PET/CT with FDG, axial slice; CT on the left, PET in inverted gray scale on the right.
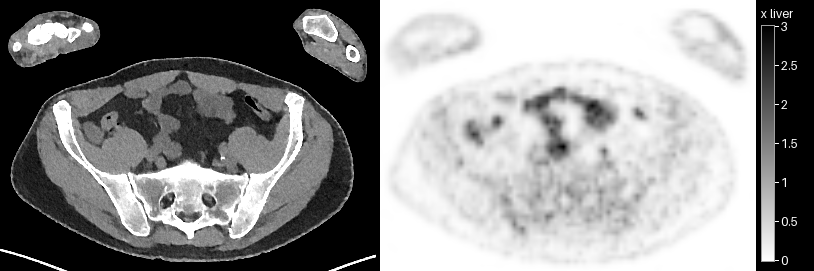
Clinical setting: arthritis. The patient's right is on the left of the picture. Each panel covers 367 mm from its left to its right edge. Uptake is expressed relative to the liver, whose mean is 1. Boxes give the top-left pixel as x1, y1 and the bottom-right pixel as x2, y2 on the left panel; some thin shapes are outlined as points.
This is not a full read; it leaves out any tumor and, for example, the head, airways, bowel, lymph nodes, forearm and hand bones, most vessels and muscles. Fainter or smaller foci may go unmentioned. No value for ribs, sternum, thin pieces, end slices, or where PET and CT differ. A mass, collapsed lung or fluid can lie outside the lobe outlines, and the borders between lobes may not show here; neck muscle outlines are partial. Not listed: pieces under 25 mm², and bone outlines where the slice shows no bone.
The slice passes through the pelvis.
On this slice:
- Left iliac artery: x1=220 y1=143 x2=227 y2=154
- Right iliac artery: x1=148 y1=144 x2=158 y2=151
- Left iliac vein: x1=222 y1=152 x2=236 y2=168
- Right iliac vein: x1=146 y1=151 x2=156 y2=160
- Left deep back muscles: x1=196 y1=229 x2=224 y2=245; mean uptake 0.3 times the liver's
- Right deep back muscles: x1=153 y1=225 x2=184 y2=244; mean uptake 0.4 times the liver's
- Left gluteus maximus: outline 303,197 307,197 306,204 295,216 258,239 246,240 262,221; mean uptake 0.3 times the liver's
- Right gluteus maximus: outline 65,195 78,198 112,218 129,239 103,230 69,205; mean uptake 0.4 times the liver's
- Left gluteus medius: outline 313,118 318,118 329,129 326,168 309,188 294,194 273,210 265,211 271,192 310,147; mean uptake 0.3 times the liver's
- Right gluteus medius: outline 42,138 50,141 66,160 105,192 112,201 112,211 103,210 90,200 65,190 49,177 40,157; mean uptake 0.3 times the liver's
- Left gluteus minimus: x1=300 y1=128 x2=310 y2=156
- Right gluteus minimus: x1=49 y1=120 x2=73 y2=160
- Left iliopsoas: x1=228 y1=112 x2=290 y2=171; mean uptake 0.3 times the liver's
- Right iliopsoas: x1=76 y1=129 x2=145 y2=171; mean uptake 0.3 times the liver's
- Left ilium: outline 290,91 303,97 299,152 269,189 256,222 242,236 234,238 230,236 230,229 250,174 271,170 286,150 290,132 286,94; mean uptake 0.7 times the liver's
- Right ilium: outline 60,99 67,99 70,103 71,127 88,161 105,173 127,176 131,193 142,208 147,235 135,235 123,225 106,189 66,149 54,113 54,103; mean uptake 0.8 times the liver's
- Sacrum: x1=129 y1=166 x2=248 y2=238; mean uptake 0.8 times the liver's
Further areas of uptake in the abdomen or pelvis: x1=206 y1=101 x2=222 y2=116, x1=170 y1=142 x2=186 y2=152 and x1=156 y1=96 x2=169 y2=107; highest among them: peak over 3 x liver, where the scale ends.